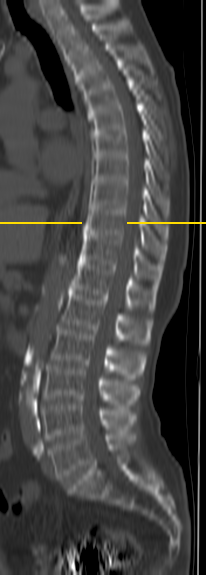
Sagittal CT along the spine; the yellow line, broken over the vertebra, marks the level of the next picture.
The line crosses the T10 vertebral body.
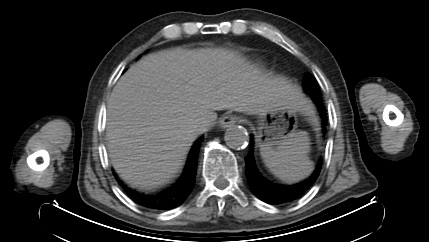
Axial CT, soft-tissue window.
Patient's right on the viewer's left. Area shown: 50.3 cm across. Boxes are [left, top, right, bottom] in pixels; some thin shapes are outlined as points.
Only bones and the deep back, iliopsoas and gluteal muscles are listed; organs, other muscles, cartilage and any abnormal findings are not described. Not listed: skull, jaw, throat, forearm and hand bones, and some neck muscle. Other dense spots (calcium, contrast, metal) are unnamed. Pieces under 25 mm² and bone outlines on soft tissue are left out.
Labeled structures:
Part of T9: [218, 199, 223, 209]
T10 vertebra: [196, 144, 247, 206]
Left 5th rib: [288, 46, 296, 53]
Left 6th rib: [314, 70, 327, 90]
Left 7th rib: [329, 103, 335, 128]
Left 8th rib: [325, 140, 332, 166]
Left 9th rib: [289, 187, 318, 211]
Left 10th rib: [253, 198, 275, 212]
Right 6th rib: [109, 63, 123, 84]
Right 7th rib: [98, 106, 104, 131]
Right 8th rib: [99, 146, 107, 168]
Right 9th rib: [113, 188, 138, 212]
Right 10th rib: [162, 208, 183, 219]
Sternum: [200, 24, 221, 33]
Left humerus: [383, 105, 402, 125]
Right humerus: [27, 150, 49, 170]
Left deep back muscles: [225, 200, 260, 219]
Right deep back muscles: [186, 200, 216, 220]